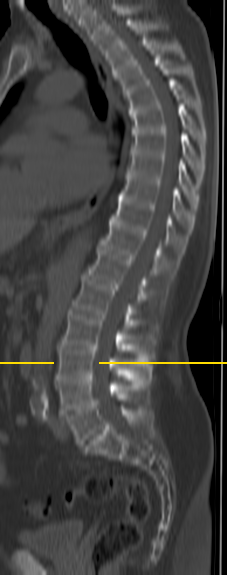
Sagittal CT along the spine; the yellow line, broken over the vertebra, marks the level of the next picture.
The line runs through the body of L3.
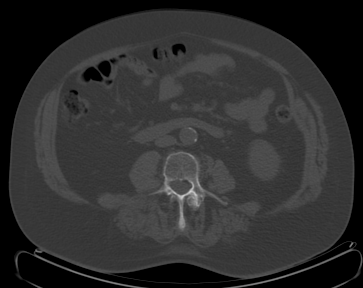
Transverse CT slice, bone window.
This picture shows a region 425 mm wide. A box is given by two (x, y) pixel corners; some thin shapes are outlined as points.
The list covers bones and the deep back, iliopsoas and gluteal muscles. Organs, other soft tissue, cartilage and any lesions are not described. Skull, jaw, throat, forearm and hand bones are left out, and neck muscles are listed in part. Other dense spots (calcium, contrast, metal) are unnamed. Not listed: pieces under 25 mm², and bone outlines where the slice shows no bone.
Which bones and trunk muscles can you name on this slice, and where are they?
Anatomy:
Part of L2: (187, 195)-(196, 206)
L3 vertebra: outline (178, 152) (194, 157) (198, 165) (199, 185) (226, 203) (223, 204) (211, 195) (205, 195) (197, 205) (192, 194) (186, 195) (182, 202) (184, 225) (181, 228) (178, 224) (180, 215) (177, 198) (165, 192) (153, 193) (164, 184) (163, 169) (167, 157)
Left deep back muscles: (188, 206)-(243, 245)
Right deep back muscles: (119, 201)-(176, 240)
Left psoas: (208, 159)-(232, 192)
Right psoas: (132, 152)-(158, 189)